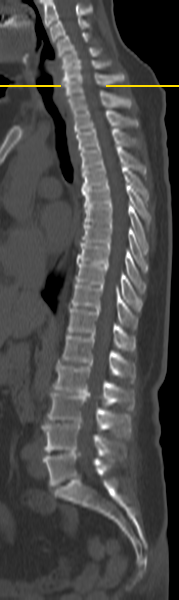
Sagittal CT along the spine; the yellow line, broken over the vertebra, marks the level of the next picture.
The line runs through the body of C7.
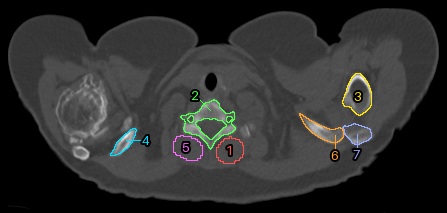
CT, axial slice, bone window.
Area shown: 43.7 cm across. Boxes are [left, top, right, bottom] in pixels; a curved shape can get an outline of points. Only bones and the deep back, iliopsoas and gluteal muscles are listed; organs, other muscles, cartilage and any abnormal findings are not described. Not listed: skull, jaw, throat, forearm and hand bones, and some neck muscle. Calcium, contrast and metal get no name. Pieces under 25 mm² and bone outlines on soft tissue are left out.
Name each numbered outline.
1: left deep back muscles (part)
2: C7 vertebra
3: left humerus
4: right clavicle
5: right deep back muscles (part)
6: left clavicle
7: left scapula
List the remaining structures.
Part of T1: [240, 125, 249, 135]
Right humerus: [56, 81, 106, 140]
Right scapula: [70, 138, 89, 159] and [90, 122, 108, 138] and [123, 121, 129, 129]